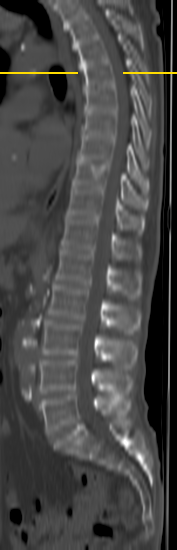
The yellow line on this side view shows where the following axial slice lies.
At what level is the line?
The line runs through the body of T6.
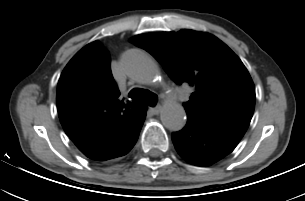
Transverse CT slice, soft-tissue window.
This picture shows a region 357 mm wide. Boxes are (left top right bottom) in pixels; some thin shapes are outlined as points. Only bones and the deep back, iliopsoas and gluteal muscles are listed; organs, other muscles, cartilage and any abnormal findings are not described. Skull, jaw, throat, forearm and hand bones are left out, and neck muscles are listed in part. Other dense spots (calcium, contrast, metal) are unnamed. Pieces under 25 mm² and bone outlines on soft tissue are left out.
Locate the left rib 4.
At (256 87 260 99).
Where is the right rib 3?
At (51 72 59 85).
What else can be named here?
Right scapula: outline 35,126 43,126 52,147 66,160 81,167 79,168 71,165 57,155 52,150 47,140 37,133 34,128
Right rib 5: (61 133 68 146)
Right rib 4: (51 104 55 118)
Part of T5: (152 171 156 177)
Right rib 6: (77 157 90 169)
Right paraspinal muscles: (125 166 150 179)
Left rib 5: (250 114 257 128)
Left rib 6: (233 141 245 157)
Left scapula: outline 267,125 271,125 273,129 270,134 259,142 255,151 242,162 227,168 231,164 242,160 253,150 262,135 263,127
Right rib 2: (91 30 105 40)
Left paraspinal muscles: (159 166 181 178)
Sternum: (136 17 168 32)
T6: (141 122 168 151) and (138 159 170 169)
Left rib 3: (241 58 250 70)